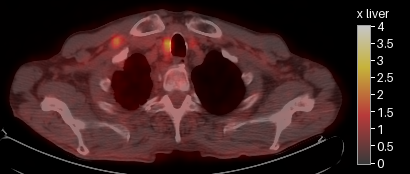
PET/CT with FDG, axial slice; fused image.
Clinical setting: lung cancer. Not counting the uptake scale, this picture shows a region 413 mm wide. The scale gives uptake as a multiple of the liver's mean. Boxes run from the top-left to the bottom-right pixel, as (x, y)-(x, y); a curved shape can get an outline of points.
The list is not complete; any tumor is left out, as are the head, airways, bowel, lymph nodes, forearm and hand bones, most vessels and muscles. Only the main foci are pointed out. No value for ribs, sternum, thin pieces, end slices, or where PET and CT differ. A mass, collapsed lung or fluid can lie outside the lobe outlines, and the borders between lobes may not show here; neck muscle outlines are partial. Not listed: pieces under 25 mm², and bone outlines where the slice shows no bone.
Level of the thoracic inlet.
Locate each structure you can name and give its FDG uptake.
Anatomy and uptake:
Left upper lobe: (192, 52)-(242, 112); mean uptake 0.2 times the liver's
Left thyroid lobe: (178, 26)-(192, 42)
Right thyroid lobe: (165, 26)-(177, 38)
Left deep back muscles: (182, 113)-(207, 137); mean uptake 0.5 times the liver's
Right deep back muscles: (145, 113)-(172, 137); mean uptake 0.5 times the liver's
Left clavicle: (187, 20)-(220, 37); mean uptake 0.3 times the liver's
Right clavicle: (131, 15)-(163, 35); mean uptake 0.6 times the liver's
Left scapula: outline (306, 94) (313, 100) (312, 107) (308, 111) (297, 110) (292, 114) (289, 123) (279, 134) (275, 149) (271, 148) (275, 137) (275, 126) (272, 123) (248, 122) (233, 127) (249, 119) (273, 114) (289, 101); mean uptake 0.5 times the liver's
Right scapula: outline (46, 97) (62, 101) (72, 116) (79, 120) (105, 122) (127, 131) (128, 139) (104, 128) (96, 132) (84, 132) (82, 140) (87, 153) (79, 152) (79, 140) (72, 128) (57, 111) (45, 111) (42, 108); mean uptake 0.5 times the liver's
Vertebrae (parts of two levels): (163, 67)-(188, 90) and outline (164, 96) (167, 96) (175, 109) (181, 107) (187, 96) (200, 109) (187, 111) (181, 116) (179, 141) (175, 138) (172, 116) (165, 110) (152, 114) (148, 111); mean uptake 0.8 times the liver's
Right ribs: (113, 49)-(127, 62) and (100, 79)-(109, 90) and (143, 97)-(158, 108) and (99, 102)-(112, 112)
Left ribs: (223, 51)-(236, 62) and (242, 73)-(251, 84) and (190, 88)-(198, 102) and (243, 95)-(256, 108)
Focal uptake in the lower neck or upper chest, near the midline, next to the right thyroid lobe, at (163, 38)-(172, 56): peak uptake 2.6 times the liver's mean. A focus of increased uptake lies in the lower neck or upper chest, right of the midline, at (112, 36)-(122, 46); peak uptake 2.0 times the liver's mean.